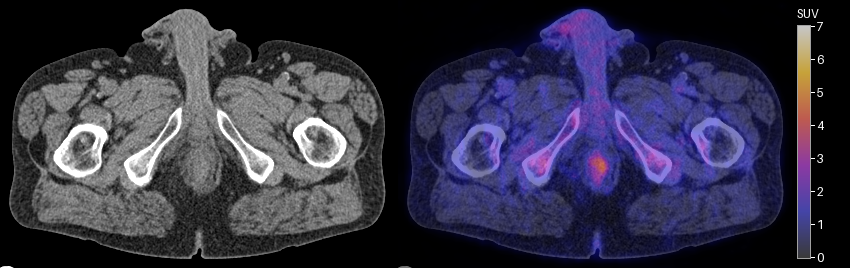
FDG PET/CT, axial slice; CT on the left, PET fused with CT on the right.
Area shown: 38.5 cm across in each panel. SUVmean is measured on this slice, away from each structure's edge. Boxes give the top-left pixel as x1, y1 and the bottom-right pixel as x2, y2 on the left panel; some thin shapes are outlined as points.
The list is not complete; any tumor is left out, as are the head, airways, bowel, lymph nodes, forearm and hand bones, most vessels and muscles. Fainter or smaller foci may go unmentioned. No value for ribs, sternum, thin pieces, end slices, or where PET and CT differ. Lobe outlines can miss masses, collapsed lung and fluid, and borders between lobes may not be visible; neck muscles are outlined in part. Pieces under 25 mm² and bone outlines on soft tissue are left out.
Pelvis.
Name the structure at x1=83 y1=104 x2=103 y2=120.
Right iliopsoas muscle, mean SUV 0.9.
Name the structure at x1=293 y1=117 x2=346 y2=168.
Left femur, mean SUV 1.1.
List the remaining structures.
Right ischiopubic ramus and ischium: outline 180,108 179,130 163,144 154,158 148,182 138,185 127,174 124,161 148,148 160,136 170,115; mean SUV 2.2
Left iliopsoas muscle: x1=295 y1=103 x2=311 y2=119
Right femur: x1=54 y1=123 x2=106 y2=177; mean SUV 1.1
Right gluteus maximus: x1=40 y1=183 x2=171 y2=233; mean SUV 0.7
Left gluteus maximus: x1=232 y1=180 x2=357 y2=233; mean SUV 0.7
Left ischiopubic ramus and ischium: outline 218,109 229,118 246,143 271,158 271,171 262,182 247,174 243,158 224,136 218,125; mean SUV 2.0
There is increased uptake outside the named organs at x1=200 y1=162 x2=206 y2=170 (SUV up to 4.5 here).